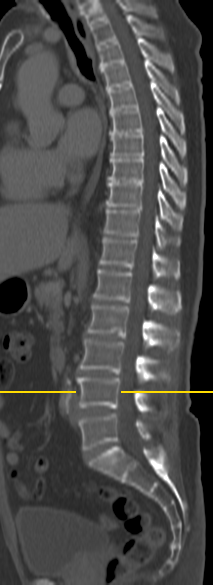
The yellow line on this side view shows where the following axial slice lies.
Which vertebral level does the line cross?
The line crosses the L4 vertebral body.
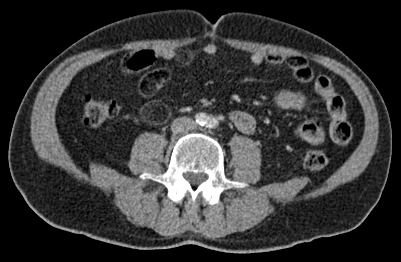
CT, axial slice, soft-tissue window.
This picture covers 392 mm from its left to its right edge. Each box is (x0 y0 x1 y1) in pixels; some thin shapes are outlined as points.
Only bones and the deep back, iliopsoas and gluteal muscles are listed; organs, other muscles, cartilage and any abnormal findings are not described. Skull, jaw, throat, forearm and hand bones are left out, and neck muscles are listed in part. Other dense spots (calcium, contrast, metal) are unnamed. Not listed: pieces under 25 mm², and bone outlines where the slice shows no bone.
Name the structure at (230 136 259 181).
Left psoas.
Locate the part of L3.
At (178 186 185 198) and (204 189 209 198).
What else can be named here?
Right deep back muscles: (118 185 186 233)
Left deep back muscles: (198 192 266 236)
Right psoas: (132 132 166 171)
L4 vertebra: outline 190,134 202,134 217,142 222,151 223,175 230,182 245,185 223,188 217,201 212,202 212,191 208,187 201,188 193,199 192,192 181,184 175,188 175,199 172,199 165,184 141,178 143,174 159,176 166,172 176,143